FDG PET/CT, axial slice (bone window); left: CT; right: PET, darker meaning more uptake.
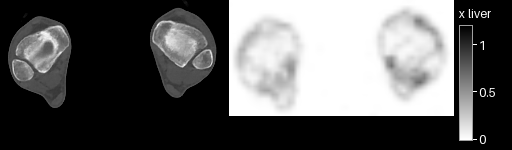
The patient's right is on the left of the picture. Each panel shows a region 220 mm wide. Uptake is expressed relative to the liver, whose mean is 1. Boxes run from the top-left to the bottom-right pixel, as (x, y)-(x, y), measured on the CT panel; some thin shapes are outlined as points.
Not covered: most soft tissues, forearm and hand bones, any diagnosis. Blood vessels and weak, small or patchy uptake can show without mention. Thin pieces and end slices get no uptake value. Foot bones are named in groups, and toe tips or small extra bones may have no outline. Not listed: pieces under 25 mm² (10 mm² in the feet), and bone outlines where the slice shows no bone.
The slice passes through the ankles or feet.
| Structure | Location | Uptake |
|---|---|---|
| left fibula | (193, 47)-(213, 69) | mean uptake 0.1 times the liver's |
| right fibula | (11, 57)-(33, 80) | mean uptake 0.1 times the liver's |
| left tibia | (153, 20)-(207, 66) | mean uptake 0.1 times the liver's |
| right tibia | (16, 24)-(69, 72) | mean uptake 0.1 times the liver's |
| right tarsal bones | (31, 43)-(50, 59) | - |